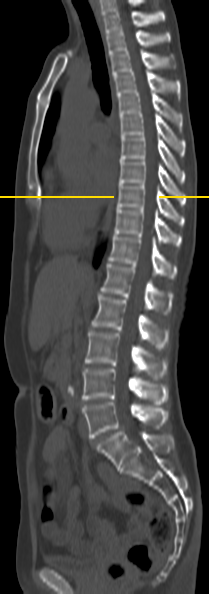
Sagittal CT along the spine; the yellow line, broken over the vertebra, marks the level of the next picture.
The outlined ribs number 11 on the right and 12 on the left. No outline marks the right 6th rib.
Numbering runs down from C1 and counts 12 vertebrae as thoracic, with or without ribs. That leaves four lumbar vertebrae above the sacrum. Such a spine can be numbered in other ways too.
The slice is at T9.
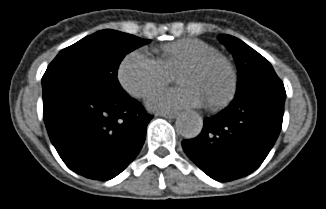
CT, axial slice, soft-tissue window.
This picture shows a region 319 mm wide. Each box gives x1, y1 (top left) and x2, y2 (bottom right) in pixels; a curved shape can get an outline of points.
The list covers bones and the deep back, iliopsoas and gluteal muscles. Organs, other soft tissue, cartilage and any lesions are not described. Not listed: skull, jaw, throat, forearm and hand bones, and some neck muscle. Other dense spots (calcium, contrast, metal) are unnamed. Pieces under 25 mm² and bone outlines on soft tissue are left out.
| Structure | Location |
|---|---|
| part of T8 | x1=160 y1=173 x2=163 y2=188 |
| T9 vertebra | x1=133 y1=120 x2=189 y2=176 |
| sternum | x1=159 y1=33 x2=172 y2=39 |
| left deep back muscles | x1=166 y1=167 x2=200 y2=189 |
| right deep back muscles | x1=127 y1=167 x2=157 y2=189 |
| right ribs | x1=58 y1=33 x2=85 y2=48 and x1=36 y1=63 x2=46 y2=80 and x1=38 y1=100 x2=42 y2=120 and x1=50 y1=146 x2=78 y2=177 and x1=107 y1=162 x2=135 y2=185 |
| left ribs | x1=247 y1=43 x2=274 y2=63 and x1=284 y1=80 x2=291 y2=97 and x1=283 y1=112 x2=288 y2=131 and x1=246 y1=149 x2=274 y2=179 and x1=189 y1=163 x2=220 y2=186 |